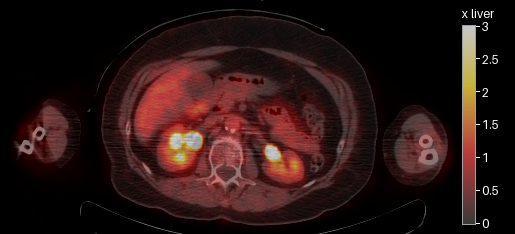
18F-FDG PET/CT, axial view; PET fused with CT.
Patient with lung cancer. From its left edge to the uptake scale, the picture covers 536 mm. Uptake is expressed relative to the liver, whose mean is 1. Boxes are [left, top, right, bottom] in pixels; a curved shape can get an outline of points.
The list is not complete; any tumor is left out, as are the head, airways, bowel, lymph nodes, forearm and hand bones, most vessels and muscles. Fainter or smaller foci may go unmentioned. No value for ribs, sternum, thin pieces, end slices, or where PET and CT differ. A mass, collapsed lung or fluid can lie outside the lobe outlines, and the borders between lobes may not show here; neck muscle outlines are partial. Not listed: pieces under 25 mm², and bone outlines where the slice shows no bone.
Abdominal level.
Outlined structures:
- Gallbladder: [187, 72, 211, 100]; about 0.5 x liver
- Left kidney: [261, 150, 302, 182]; about 1.3 x liver
- Right kidney: [157, 124, 195, 171]; about 1.6 x liver
- Liver: [134, 60, 219, 141]; here 1.0 times the whole liver's mean
- Pancreas: [216, 90, 258, 108]; about 0.7 x liver
- Stomach with its contents: [223, 72, 278, 94]; about 0.5 x liver
- Aorta: [224, 114, 238, 130]
- IVC: [205, 115, 218, 126]
- Left paraspinal muscles: [230, 186, 284, 210]; about 0.4 x liver
- Right paraspinal muscles: [161, 183, 221, 206]; about 0.5 x liver
- Left psoas muscle: [245, 152, 255, 176]
- Right psoas muscle: [198, 155, 207, 173]
- Vertebra: [199, 138, 254, 187]; about 0.6 x liver
- Right ribs: [125, 122, 129, 135] and [143, 164, 150, 173]
- Left ribs: [337, 141, 343, 152] and [302, 181, 314, 187]
On PET there is increased uptake at [265, 145, 280, 161], in or next to the left kidney (peak above the display maximum of 3 x liver). On PET there is increased uptake at [170, 132, 201, 149] and [175, 151, 184, 161], in or next to the right kidney (highest among them: peak above the display maximum of 3 x liver).